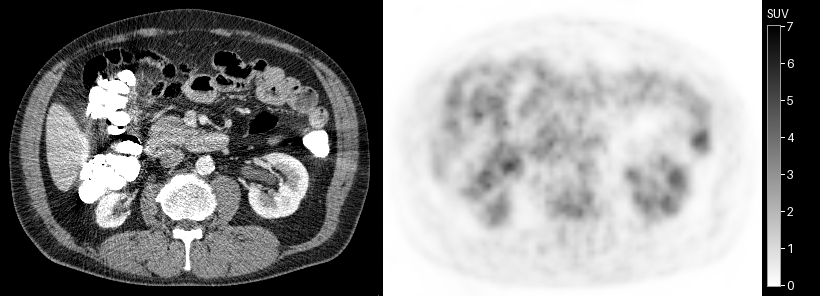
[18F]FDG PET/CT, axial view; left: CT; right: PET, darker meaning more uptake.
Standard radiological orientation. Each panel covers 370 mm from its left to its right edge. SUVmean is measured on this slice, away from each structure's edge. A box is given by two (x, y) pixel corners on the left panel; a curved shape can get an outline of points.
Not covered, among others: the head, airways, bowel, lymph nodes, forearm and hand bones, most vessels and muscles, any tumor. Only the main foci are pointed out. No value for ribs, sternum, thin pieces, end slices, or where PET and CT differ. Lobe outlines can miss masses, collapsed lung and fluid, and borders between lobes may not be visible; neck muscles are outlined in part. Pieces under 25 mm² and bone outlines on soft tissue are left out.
The slice passes through the abdomen.
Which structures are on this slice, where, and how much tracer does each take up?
Left kidney, (248, 152)-(307, 217), mean SUV 2.9. Right kidney (96, 194)-(129, 227): mean SUV 2.4. Liver (45, 103)-(89, 190): mean SUV 1.5. The pancreas is at (151, 115)-(192, 144), mean SUV 2.3. The aorta is at (196, 155)-(213, 174), mean SUV 2.2. IVC (161, 149)-(183, 167): mean SUV 2.2. Left paraspinal muscles, (193, 235)-(272, 274), mean SUV 0.7. Right paraspinal muscles (104, 238)-(183, 273): mean SUV 0.7. The left psoas muscle is at (214, 177)-(238, 222), mean SUV 0.8. Right psoas muscle, (141, 188)-(158, 224), mean SUV 0.6. Vertebra (156, 174)-(215, 219) and outline (174, 229) (187, 232) (197, 229) (201, 231) (201, 237) (193, 237) (189, 243) (189, 253) (187, 254) (189, 268) (187, 270) (185, 268) (187, 262) (185, 243) (180, 237) (174, 237): mean SUV 2.5.
On PET there is increased uptake at (288, 173)-(293, 182), in or next to the left kidney (SUV up to 4.1 here).
There is increased uptake outside the named organs at (120, 161)-(132, 171) (SUV up to 5.2 here).